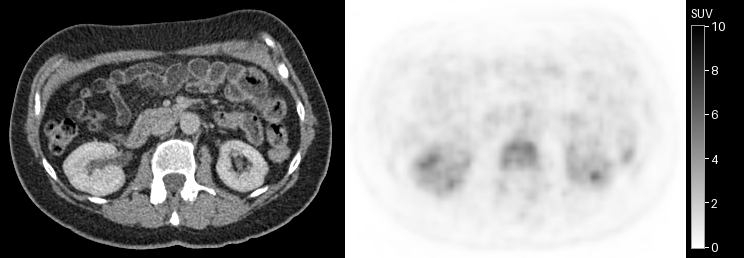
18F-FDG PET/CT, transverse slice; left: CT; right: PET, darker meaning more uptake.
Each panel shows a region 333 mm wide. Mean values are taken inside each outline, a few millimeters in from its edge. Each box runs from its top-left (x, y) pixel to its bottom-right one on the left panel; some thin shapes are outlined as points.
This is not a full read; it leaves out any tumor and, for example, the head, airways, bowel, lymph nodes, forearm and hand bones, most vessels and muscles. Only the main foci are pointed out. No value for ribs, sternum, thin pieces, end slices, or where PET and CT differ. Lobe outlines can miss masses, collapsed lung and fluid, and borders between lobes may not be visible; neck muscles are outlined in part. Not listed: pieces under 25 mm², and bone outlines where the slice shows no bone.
Abdominal level.
The left kidney is at (216, 140) to (268, 191), SUVmean 2.8. Right kidney, (62, 141) to (124, 194), SUVmean 3.1. Aorta (179, 112) to (200, 133): SUVmean 1.6. The inferior vena cava is at (152, 120) to (174, 134). Left deep back muscles (182, 194) to (240, 227): SUVmean 0.7. The right deep back muscles are at (109, 195) to (168, 225), SUVmean 0.6. The left psoas is at (198, 147) to (211, 182), SUVmean 1.0. Right psoas: (136, 154) to (149, 182). Vertebrae (parts of two levels) (150, 140) to (212, 203) and (159, 191) to (164, 200) and (181, 191) to (186, 197) and (170, 214) to (177, 223): SUVmean 3.5. Right ribs at (36, 94) to (38, 111) and (42, 158) to (55, 177) and (88, 197) to (104, 202). The left ribs are at (279, 64) to (286, 76) and (296, 101) to (303, 119) and (290, 152) to (300, 173) and (252, 186) to (266, 196).
On PET there is increased uptake at (245, 172) to (254, 180), in or next to the left kidney (peak SUV 5.5 in this picture). Increased uptake in or close to the right kidney lies at (75, 155) to (92, 169) and (104, 180) to (108, 186); brightest of these: peak SUV 5.2 in this picture.